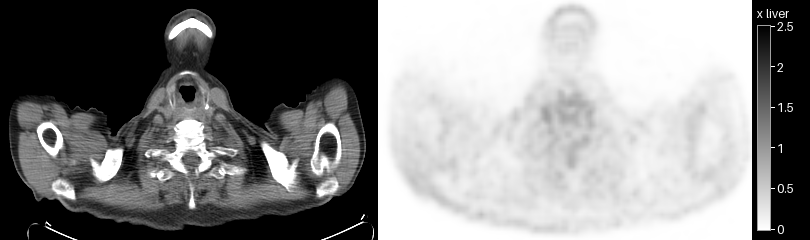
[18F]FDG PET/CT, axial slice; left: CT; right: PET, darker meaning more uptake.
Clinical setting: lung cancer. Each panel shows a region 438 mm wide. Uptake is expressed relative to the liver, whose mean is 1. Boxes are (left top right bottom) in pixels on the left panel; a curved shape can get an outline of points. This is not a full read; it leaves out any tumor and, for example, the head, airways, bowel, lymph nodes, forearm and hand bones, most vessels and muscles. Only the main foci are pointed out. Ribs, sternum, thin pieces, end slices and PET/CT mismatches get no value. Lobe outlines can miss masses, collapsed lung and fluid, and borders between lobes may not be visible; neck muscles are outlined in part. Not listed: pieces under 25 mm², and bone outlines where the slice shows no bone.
The slice passes through the thoracic inlet.
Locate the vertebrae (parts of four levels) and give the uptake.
At (176 120 199 128) and (173 126 205 145) and (154 144 216 172) and (210 167 222 178) and (158 169 172 181) and (189 192 194 208); mean uptake 0.5 times the liver's.
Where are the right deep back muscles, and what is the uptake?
At (165 173 186 200); mean uptake 0.4 times the liver's.
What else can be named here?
Left deep back muscles: (198 175 219 200); mean uptake 0.4 times the liver's
Right humerus: (38 122 61 155); mean uptake 0.2 times the liver's
Left scapula: (319 174 336 194) and (290 163 295 170)
Right scapula: (53 177 73 197) and (94 163 98 168)
Left ribs: (216 148 236 156) and (215 162 243 174)
Right rib: (145 150 155 156)
Left clavicle: (265 147 297 189)
Left humerus: (312 124 340 175); mean uptake 0.2 times the liver's
Right clavicle: (93 150 120 184)